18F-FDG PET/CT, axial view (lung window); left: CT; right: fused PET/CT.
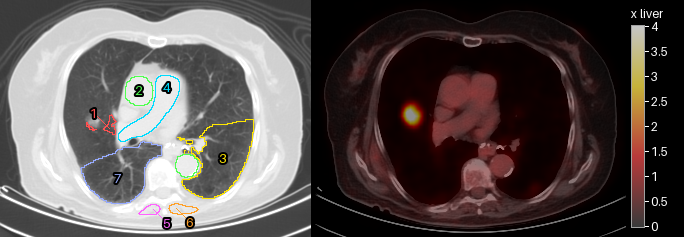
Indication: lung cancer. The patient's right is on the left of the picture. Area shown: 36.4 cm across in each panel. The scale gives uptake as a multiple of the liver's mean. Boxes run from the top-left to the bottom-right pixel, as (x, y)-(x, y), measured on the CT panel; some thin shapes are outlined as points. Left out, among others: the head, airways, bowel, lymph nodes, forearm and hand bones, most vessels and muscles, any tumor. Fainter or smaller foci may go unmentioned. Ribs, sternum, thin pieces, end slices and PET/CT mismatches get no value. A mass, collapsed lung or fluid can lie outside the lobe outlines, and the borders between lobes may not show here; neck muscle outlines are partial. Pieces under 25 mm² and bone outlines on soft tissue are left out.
Chest.
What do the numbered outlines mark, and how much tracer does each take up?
1: right middle lobe
2: aorta, mean uptake 0.7 times the liver's
3: left lower lobe, mean uptake 0.2 times the liver's
4: pulmonary artery, mean uptake 0.7 times the liver's
5: right deep back muscles
6: left deep back muscles
7: right lower lobe, mean uptake 0.2 times the liver's
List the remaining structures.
Left upper lobe: (143, 44)-(253, 139); mean uptake 0.1 times the liver's
Right upper lobe: (63, 39)-(151, 167); mean uptake 0.2 times the liver's
Left scapula: (254, 154)-(276, 183)
Right scapula: (41, 153)-(61, 180)
Sternum: (148, 36)-(166, 47)
Vertebra: (148, 160)-(175, 190) and outline (173, 195) (179, 197) (180, 200) (172, 200) (165, 204) (151, 201) (139, 209) (135, 208) (135, 205) (140, 200) (150, 197) (165, 200); mean uptake 0.6 times the liver's
Right ribs: (64, 52)-(80, 81) and (60, 124)-(68, 153) and (75, 176)-(92, 199) and (114, 204)-(134, 212)
Left ribs: (238, 58)-(249, 74) and (252, 92)-(258, 111) and (252, 125)-(258, 151) and (213, 183)-(240, 203) and (177, 185)-(181, 193)
There is a focus of increased uptake in the right lung field, in or next to the right upper lobe (peak above 4 times the liver's mean, the top of the scale), at (87, 103)-(106, 126).